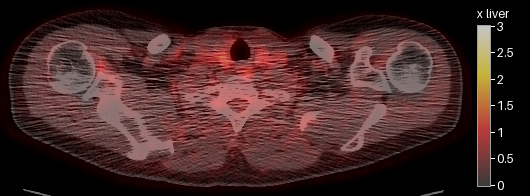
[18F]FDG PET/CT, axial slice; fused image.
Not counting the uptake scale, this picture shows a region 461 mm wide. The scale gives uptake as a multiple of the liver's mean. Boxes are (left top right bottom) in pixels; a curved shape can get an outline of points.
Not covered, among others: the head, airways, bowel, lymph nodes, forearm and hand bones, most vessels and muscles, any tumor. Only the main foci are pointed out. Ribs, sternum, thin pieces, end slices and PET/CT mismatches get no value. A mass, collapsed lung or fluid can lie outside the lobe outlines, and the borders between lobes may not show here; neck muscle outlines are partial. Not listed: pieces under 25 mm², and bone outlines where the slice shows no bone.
Lower neck and top of the chest.
On this slice:
Left lobe of the thyroid: (255 49 264 63)
Right lobe of the thyroid: (218 43 229 64)
Left paraspinal muscles: (244 116 271 147); about 0.5 x liver
Right paraspinal muscles: (202 114 229 147); about 0.5 x liver
Left clavicle: (309 36 333 63); about 0.2 x liver
Right clavicle: (148 35 169 53); about 0.3 x liver
Left humerus: (385 41 432 92); about 0.1 x liver
Right humerus: (47 41 95 93); about 0.2 x liver
Left scapula: (349 47 391 92) and outline 374,102 387,108 385,114 365,132 358,148 343,150 342,147 357,133 and (303 114 318 126); about 0.3 x liver
Right scapula: outline 100,71 121,75 124,79 120,96 122,103 140,115 147,115 139,118 143,119 141,124 146,127 146,132 151,133 148,135 159,136 154,137 161,141 170,140 172,151 165,148 152,151 143,158 128,156 129,142 116,128 99,118 95,111 97,100 94,97 82,98; about 0.3 x liver
Vertebrae (parts of two levels): (229 76 255 81) and outline 224,85 251,86 257,91 258,99 274,99 274,104 247,116 235,135 228,116 209,105 201,105 204,99 217,99; about 0.6 x liver
Right rib: (186 85 219 102)
Left rib: (264 90 289 101)